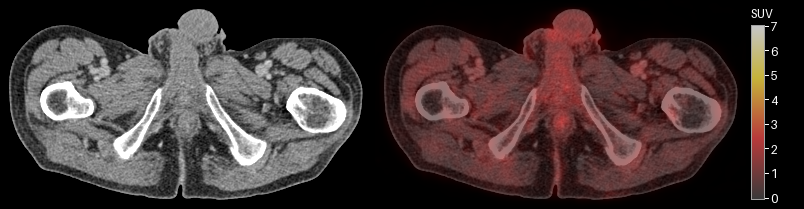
PET/CT with FDG, transverse slice; CT on the left, PET fused with CT on the right.
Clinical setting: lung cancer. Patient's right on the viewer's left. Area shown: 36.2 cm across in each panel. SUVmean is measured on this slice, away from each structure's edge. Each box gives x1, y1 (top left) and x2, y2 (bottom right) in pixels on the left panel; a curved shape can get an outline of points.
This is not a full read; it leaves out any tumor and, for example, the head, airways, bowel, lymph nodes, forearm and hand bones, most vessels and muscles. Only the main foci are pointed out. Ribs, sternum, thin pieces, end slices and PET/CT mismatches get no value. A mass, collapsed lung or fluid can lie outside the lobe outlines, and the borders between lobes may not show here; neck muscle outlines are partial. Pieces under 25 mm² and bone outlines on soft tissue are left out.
Pelvic level.
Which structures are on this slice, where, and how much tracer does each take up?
The left gluteus maximus is at x1=204 y1=140 x2=327 y2=188, SUVmean 0.7. The right gluteus maximus is at x1=38 y1=128 x2=160 y2=182, SUVmean 0.8. Left iliopsoas at x1=280 y1=77 x2=296 y2=91. Left inferior pubic (ischiopubic) ramus and ischium, outline 204,85 210,86 220,107 238,128 265,142 262,156 253,164 243,165 235,159 231,140 207,104, SUVmean 0.8. The right inferior pubic (ischiopubic) ramus and ischium are at outline 157,89 160,89 160,99 156,113 146,126 136,150 128,158 121,158 115,150 115,140 140,121, SUVmean 0.9. The left femur is at x1=286 y1=87 x2=345 y2=132, SUVmean 0.6. The right femur is at x1=40 y1=81 x2=92 y2=119, SUVmean 0.6.